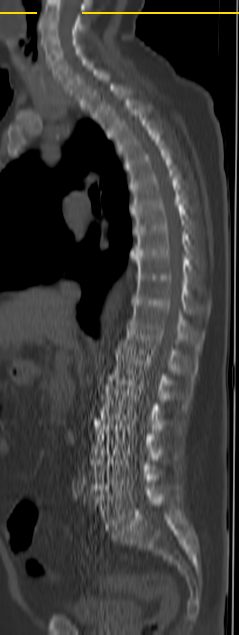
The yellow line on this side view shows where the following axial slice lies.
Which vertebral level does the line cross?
The slice is at C2.
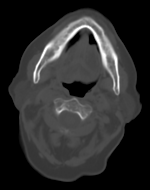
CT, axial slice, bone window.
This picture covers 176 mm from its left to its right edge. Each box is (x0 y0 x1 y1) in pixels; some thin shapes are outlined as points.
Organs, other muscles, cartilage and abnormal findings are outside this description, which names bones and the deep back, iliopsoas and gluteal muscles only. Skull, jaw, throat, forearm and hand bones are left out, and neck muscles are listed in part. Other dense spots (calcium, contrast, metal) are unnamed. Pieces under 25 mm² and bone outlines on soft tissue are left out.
[{"structure": "C2", "location": "(54 98 91 119)"}]